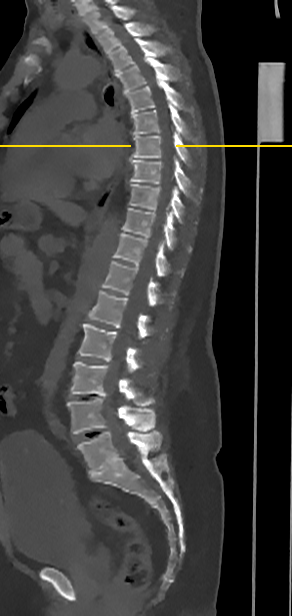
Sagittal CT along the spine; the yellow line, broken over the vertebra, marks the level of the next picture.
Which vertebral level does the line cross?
The line runs through the body of T7.
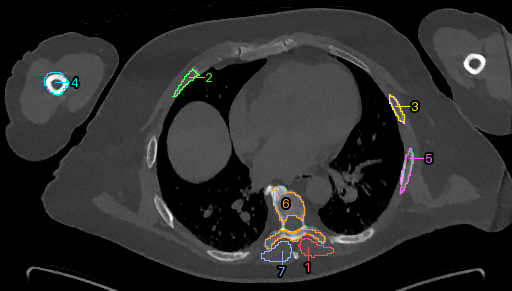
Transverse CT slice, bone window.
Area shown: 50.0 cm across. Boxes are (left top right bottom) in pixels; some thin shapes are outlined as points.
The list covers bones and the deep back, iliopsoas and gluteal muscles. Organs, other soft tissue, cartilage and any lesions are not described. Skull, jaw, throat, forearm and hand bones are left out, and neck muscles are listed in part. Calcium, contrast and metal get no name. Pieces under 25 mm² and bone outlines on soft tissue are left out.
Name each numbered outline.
1: left deep back muscles
2: right 4th rib
3: left 5th rib
4: right humerus
5: left 6th rib
6: T7 vertebra
7: right deep back muscles
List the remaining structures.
Part of T6: (293 252 298 258)
Left 4th rib: (331 47 370 72)
Left 7th rib: (326 228 373 243)
Right 5th rib: (146 136 156 167)
Right 6th rib: (154 196 173 227)
Right 7th rib: (208 250 250 260)
Sternum: (241 41 284 59)
Left humerus: (464 50 486 72)